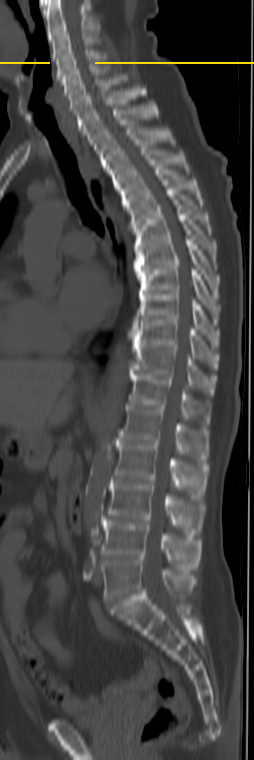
The yellow line on this side view shows where the following axial slice lies.
Level: C4.
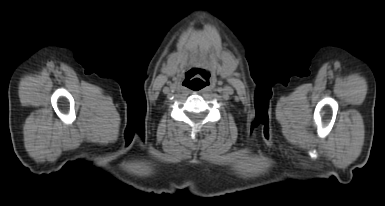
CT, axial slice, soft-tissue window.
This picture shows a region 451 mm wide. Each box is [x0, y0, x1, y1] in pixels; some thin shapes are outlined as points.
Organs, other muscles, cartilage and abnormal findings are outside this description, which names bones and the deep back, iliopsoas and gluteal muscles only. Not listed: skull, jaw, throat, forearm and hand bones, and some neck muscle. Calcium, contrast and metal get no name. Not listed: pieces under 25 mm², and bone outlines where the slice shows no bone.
| Structure | Location |
|---|---|
| C4 vertebra | [171, 95, 219, 125] |
| left humerus | [314, 97, 337, 136] |
| right humerus | [52, 89, 74, 123] |